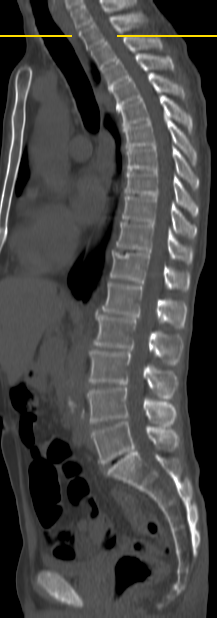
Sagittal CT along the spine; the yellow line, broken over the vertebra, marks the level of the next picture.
The slice is at T2.
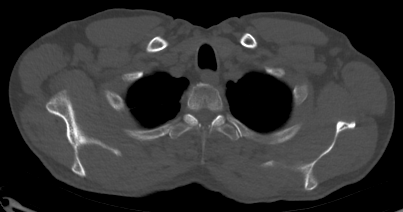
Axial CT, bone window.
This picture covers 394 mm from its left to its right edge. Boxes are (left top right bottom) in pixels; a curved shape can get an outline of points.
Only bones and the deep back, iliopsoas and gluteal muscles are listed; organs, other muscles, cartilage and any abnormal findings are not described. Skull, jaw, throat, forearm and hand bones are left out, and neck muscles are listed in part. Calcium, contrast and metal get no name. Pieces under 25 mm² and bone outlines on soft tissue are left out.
[{"structure": "T2", "location": "(187 84 221 109)"}, {"structure": "part of T3", "location": "(212 115 238 139) and (169 124 188 137) and (184 114 197 123)"}, {"structure": "left rib 1", "location": "(266 69 283 77)"}, {"structure": "left rib 2", "location": "(293 87 306 105)"}, {"structure": "left rib 3", "location": "outline 227,116 261,135 297,128 286,139 270,144 241,135"}, {"structure": "right rib 1", "location": "(123 73 141 81)"}, {"structure": "right rib 2", "location": "(107 92 125 110)"}, {"structure": "right rib 3", "location": "(130 125 173 138)"}, {"structure": "left clavicle", "location": "(240 33 256 48)"}, {"structure": "right clavicle", "location": "(145 37 166 53)"}, {"structure": "left scapula", "location": "outline 339,120 353,121 355,125 342,131 332,148 316,162 313,174 317,183 313,188 305,188 304,175 298,169 265,165 271,160 287,164 313,160 331,143"}, {"structure": "right scapula", "location": "outline 64,90 68,92 86,131 118,153 94,143 82,146 78,153 84,169 82,176 72,169 74,154 65,136 64,121 47,110 49,100"}, {"structure": "left paraspinal muscles", "location": "(207 135 240 164)"}, {"structure": "right paraspinal muscles", "location": "(166 131 198 160)"}]